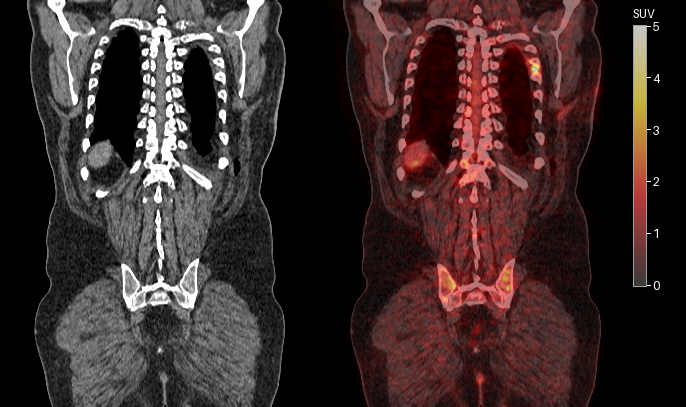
PET/CT with FDG, coronal view; left: CT; right: fused PET/CT.
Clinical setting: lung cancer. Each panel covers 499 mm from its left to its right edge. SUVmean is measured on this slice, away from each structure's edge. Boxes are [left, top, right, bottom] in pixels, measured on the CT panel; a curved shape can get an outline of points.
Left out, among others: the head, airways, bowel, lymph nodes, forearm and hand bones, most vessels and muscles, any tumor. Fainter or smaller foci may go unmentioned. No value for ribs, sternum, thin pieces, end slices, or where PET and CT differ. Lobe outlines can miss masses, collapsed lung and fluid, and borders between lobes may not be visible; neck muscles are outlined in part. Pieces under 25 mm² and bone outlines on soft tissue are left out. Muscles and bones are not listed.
The plane lies in the back part of the trunk.
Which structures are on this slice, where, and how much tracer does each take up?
Structures:
Liver: [89, 143, 111, 166]; SUVmean 1.5
Left lower lobe: [183, 49, 213, 149]; SUVmean 0.5
Right lower lobe: [90, 66, 140, 162]; SUVmean 0.5
Right upper lobe: [100, 30, 139, 80]; SUVmean 0.5
A focus of increased uptake lies in the chest, left of the midline, next to a left rib, at [214, 66, 221, 72]; peak above SUV 5, the top of the scale.